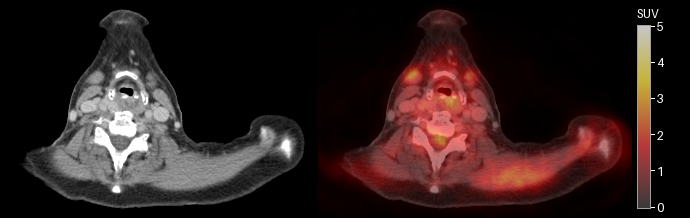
18F-FDG PET/CT, axial slice; CT on the left, PET fused with CT on the right.
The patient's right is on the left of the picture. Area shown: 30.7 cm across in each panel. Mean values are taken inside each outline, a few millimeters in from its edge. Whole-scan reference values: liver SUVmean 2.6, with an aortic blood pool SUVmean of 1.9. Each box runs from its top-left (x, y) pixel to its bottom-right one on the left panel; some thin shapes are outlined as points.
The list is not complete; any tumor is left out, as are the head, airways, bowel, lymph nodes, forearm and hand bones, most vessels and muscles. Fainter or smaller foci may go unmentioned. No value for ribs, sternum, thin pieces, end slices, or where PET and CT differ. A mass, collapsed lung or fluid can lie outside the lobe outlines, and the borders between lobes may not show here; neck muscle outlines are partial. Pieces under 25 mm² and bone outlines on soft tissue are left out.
Level of the middle cervical spine.
The right lobe of the thyroid is at (102, 99) to (107, 108). Left paraspinal muscles (part) (126, 156) to (152, 181): mean SUV 1.0. Right paraspinal muscles (part) (84, 151) to (109, 176): mean SUV 0.8. The left scapula is at (279, 138) to (289, 155). Cervical vertebrae (parts of two levels): (109, 111) to (135, 133) and (93, 117) to (106, 123) and outline (98, 127) (108, 136) (116, 151) (126, 150) (133, 139) (148, 134) (146, 149) (132, 150) (120, 169) (116, 170) (109, 148) (95, 141) and (127, 130) to (134, 135).